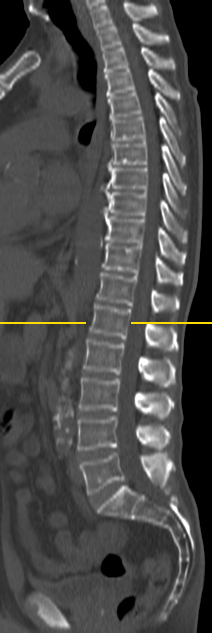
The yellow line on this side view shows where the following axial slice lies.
The slice is at L1.
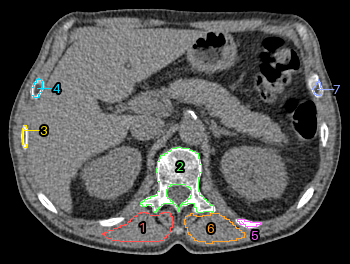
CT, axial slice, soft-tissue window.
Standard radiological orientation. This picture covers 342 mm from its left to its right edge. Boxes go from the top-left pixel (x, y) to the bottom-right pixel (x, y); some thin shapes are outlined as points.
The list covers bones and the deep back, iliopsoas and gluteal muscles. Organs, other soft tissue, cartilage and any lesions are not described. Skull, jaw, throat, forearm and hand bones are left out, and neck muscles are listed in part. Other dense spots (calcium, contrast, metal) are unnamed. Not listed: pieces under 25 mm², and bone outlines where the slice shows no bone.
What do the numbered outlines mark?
1: right deep back muscles
2: L1 vertebra
3: right 10th rib
4: right 9th rib
5: left 12th rib
6: left deep back muscles
7: left 9th rib
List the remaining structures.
Left 10th rib: (321, 124) to (327, 144)
Left 11th rib: (297, 187) to (312, 206)
Right 11th rib: (37, 193) to (55, 211)
Right 12th rib: (99, 218) to (123, 224)
Right psoas: (145, 179) to (149, 189)